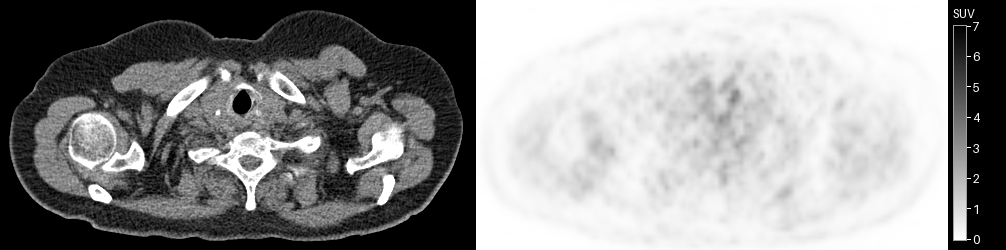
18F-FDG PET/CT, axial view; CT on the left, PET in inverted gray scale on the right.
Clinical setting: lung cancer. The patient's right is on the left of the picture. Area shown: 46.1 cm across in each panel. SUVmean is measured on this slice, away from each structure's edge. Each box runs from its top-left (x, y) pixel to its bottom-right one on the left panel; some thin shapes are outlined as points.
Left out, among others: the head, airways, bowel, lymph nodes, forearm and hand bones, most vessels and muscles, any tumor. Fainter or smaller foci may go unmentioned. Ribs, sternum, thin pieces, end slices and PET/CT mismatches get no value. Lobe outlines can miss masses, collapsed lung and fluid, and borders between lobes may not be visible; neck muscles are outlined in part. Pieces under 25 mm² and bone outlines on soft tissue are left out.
Lower neck and top of the chest.
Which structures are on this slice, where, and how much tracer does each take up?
Outlined structures:
- Left deep back muscles: (257, 176) to (287, 206); SUVmean 0.6
- Right deep back muscles: (209, 173) to (242, 203); SUVmean 0.6
- Left clavicle: (269, 71) to (305, 103); SUVmean 1.1
- Right clavicle: outline (204, 78) (207, 80) (206, 87) (167, 119) (166, 112) (173, 99) (189, 85) and (219, 70) to (228, 80); SUVmean 1.0
- Left humerus: (381, 123) to (402, 143)
- Right humerus: (69, 113) to (116, 169); SUVmean 0.5
- Left scapula: (347, 132) to (402, 172) and (378, 172) to (394, 204); SUVmean 0.9
- Right scapula: (99, 142) to (144, 171) and (88, 185) to (110, 202); SUVmean 1.1
- Vertebrae (parts of two levels): (234, 131) to (259, 141) and outline (260, 141) (265, 142) (277, 161) (254, 185) (254, 207) (248, 209) (248, 190) (243, 181) (222, 164) (209, 164) (208, 161) (211, 157) (227, 154) (234, 144) (248, 147); SUVmean 1.4
- Right rib: (189, 148) to (217, 161)
- Left rib: (267, 137) to (320, 153)